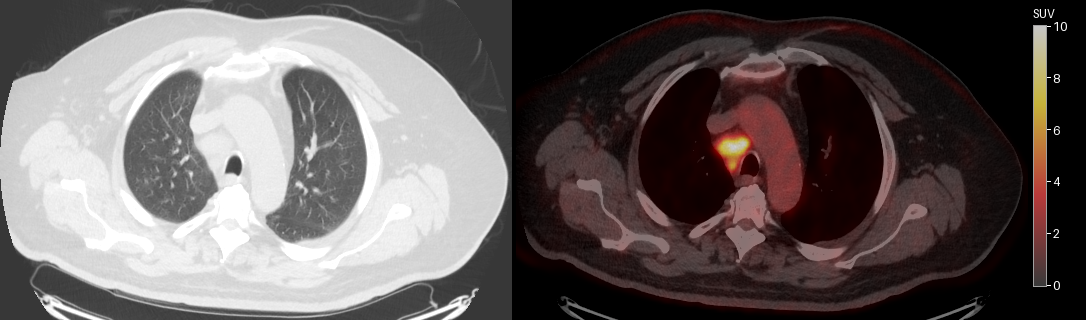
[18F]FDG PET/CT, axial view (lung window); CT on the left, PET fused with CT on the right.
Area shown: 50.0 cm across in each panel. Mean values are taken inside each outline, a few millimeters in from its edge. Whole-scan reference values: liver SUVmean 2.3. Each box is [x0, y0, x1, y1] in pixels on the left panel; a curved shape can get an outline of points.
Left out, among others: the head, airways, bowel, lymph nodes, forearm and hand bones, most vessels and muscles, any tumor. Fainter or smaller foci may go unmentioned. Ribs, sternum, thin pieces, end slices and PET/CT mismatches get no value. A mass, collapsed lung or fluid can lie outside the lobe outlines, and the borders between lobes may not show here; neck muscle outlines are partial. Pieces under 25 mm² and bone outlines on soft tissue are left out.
Chest.
The left lower lobe is at [266, 211, 327, 243], SUVmean 0.6, well below the liver. Left upper lobe, [274, 67, 365, 232], SUVmean 0.5, well below the liver. Right upper lobe [123, 70, 217, 223]: SUVmean 0.5, well below the liver. The aorta is at [226, 96, 287, 210], SUVmean 1.9, below the liver. The left deep back muscles are at [231, 245, 268, 271], SUVmean 0.7. The right deep back muscles are at [186, 236, 219, 264], SUVmean 0.6. The left scapula is at outline 396,204 406,206 409,209 408,214 389,220 376,238 364,247 343,255 334,267 320,264 369,241 381,229 389,211, SUVmean 0.9. Right scapula, outline 63,180 82,181 91,211 118,233 145,237 152,244 151,250 147,251 129,239 119,239 106,249 89,246 86,240 101,240 105,229 88,211 82,194 63,187, SUVmean 0.7. Sternum at [213, 54, 268, 79]. Vertebrae (parts of two levels), [222, 185, 247, 199] and [217, 199, 248, 227] and [209, 226, 248, 256], SUVmean 1.1. The right ribs are at outline 176,64 149,92 126,125 132,105 146,84 161,70 and outline 123,193 150,216 154,225 145,224 134,216 and outline 215,208 215,212 211,217 204,219 187,233 178,237 173,236 181,226 210,213. Left ribs: [300, 56, 313, 65] and outline 359,107 375,140 378,165 368,199 357,213 367,173 367,148 and [250, 214, 256, 223] and [281, 242, 324, 259].
There is a focus of increased uptake in the chest, near the midline, next to the right upper lobe and the aorta (peak above SUV 10, the top of the scale), at [198, 134, 234, 172].